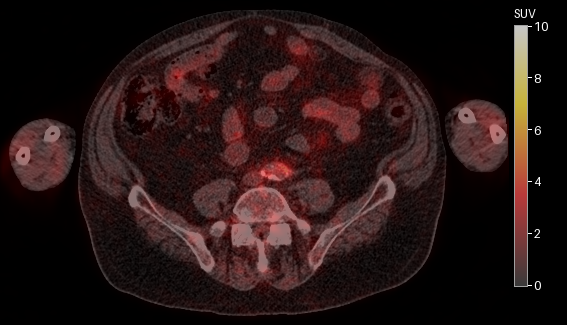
18F-FDG PET/CT, axial view; PET fused with CT.
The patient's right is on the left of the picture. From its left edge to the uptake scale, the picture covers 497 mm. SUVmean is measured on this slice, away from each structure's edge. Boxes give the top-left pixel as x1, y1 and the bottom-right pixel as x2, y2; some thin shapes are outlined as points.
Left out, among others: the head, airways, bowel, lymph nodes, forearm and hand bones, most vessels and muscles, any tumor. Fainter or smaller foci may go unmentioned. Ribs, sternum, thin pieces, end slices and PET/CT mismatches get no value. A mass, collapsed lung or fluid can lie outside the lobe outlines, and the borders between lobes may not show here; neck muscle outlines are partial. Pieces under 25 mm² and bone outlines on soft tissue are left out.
Pelvic level.
Structures:
- Left common iliac artery: x1=272 y1=164 x2=288 y2=180
- Right common iliac artery: x1=260 y1=164 x2=273 y2=177
- Right common iliac vein: x1=245 y1=177 x2=251 y2=183
- Left deep back muscles: x1=271 y1=249 x2=307 y2=287; SUVmean about 0.8
- Right deep back muscles: x1=217 y1=246 x2=256 y2=288; SUVmean about 1.1
- Left gluteus medius: x1=329 y1=203 x2=390 y2=256; SUVmean about 0.8
- Right gluteus medius: outline 134,211 142,212 184,241 193,254 193,260 181,259 154,242 135,222; SUVmean about 0.7
- Left psoas: x1=295 y1=180 x2=331 y2=210; SUVmean about 0.9
- Left iliacus: outline 368,186 371,186 370,193 353,213 331,225 326,223 346,204 361,195
- Right psoas: x1=195 y1=180 x2=231 y2=214; SUVmean about 0.9
- Right iliacus: x1=163 y1=211 x2=193 y2=228
- Left ilium: outline 383,175 388,175 393,181 393,197 337,234 314,270 309,265 308,255 321,232 353,217; SUVmean about 1.0
- Right ilium: outline 134,184 142,188 164,217 202,237 214,261 211,271 201,268 186,241 174,231 142,208 132,207 128,195; SUVmean about 1.1
- Sacrum: x1=231 y1=223 x2=250 y2=237 and x1=211 y1=221 x2=227 y2=236 and x1=298 y1=223 x2=310 y2=233
- Vertebra: x1=234 y1=188 x2=302 y2=222 and x1=268 y1=231 x2=285 y2=245 and x1=237 y1=235 x2=253 y2=245; SUVmean about 1.6